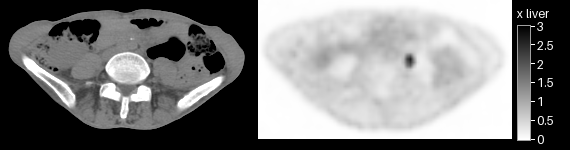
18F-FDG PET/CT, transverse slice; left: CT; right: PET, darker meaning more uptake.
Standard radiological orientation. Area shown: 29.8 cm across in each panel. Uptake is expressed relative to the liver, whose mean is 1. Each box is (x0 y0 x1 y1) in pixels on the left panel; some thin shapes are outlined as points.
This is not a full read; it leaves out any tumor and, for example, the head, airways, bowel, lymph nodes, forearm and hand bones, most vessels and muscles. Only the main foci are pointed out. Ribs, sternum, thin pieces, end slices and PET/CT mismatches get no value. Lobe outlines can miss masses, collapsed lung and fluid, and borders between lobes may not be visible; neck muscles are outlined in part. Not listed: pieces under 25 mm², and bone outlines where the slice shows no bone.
Lower abdomen, at the iliac crests.
| Structure | Location | Uptake |
|---|---|---|
| left common iliac artery | (131 42 135 47) | - |
| left paraspinal muscles | (131 100 175 127) | about 0.4 x liver |
| right paraspinal muscles | (77 95 117 126) | about 0.4 x liver |
| left psoas muscle | (154 59 178 85) | about 0.3 x liver |
| right psoas muscle | (71 52 101 78) | about 0.3 x liver |
| left iliac bone | outline 218,77 222,77 222,80 215,88 189,106 183,109 178,107 179,101 186,95 | - |
| right iliac bone | outline 25,58 67,85 74,95 74,104 68,106 47,83 29,70 24,63 | about 0.6 x liver |
| vertebrae (parts of two levels) | (106 53 148 78) and (100 83 114 95) and (138 87 150 100) and (105 92 118 99) and (131 92 144 101) and (120 99 127 117) | - |
There is increased uptake at (149 56 153 64) (up to 2.6 x liver).